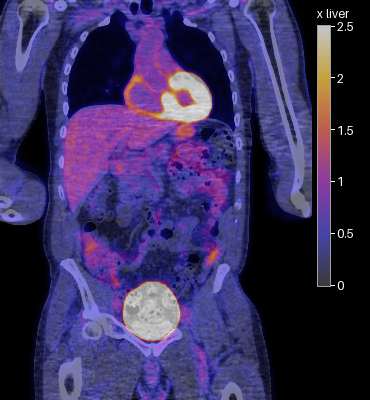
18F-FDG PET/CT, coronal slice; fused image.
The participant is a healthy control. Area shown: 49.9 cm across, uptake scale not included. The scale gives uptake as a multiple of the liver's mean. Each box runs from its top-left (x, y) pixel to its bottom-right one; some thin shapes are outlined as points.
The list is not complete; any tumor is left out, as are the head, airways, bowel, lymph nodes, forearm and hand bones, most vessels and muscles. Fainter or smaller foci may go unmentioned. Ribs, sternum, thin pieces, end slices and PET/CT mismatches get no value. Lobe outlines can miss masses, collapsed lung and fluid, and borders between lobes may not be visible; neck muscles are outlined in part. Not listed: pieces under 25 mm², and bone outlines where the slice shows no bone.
The plane lies in the middle of the trunk.
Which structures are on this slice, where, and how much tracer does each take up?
Outlined structures:
Urinary bladder: (131, 321) to (171, 337); peak above 2.5 times the liver's mean, the top of the scale
Liver: (63, 105) to (176, 217); mean uptake on this slice 1.0 times the whole liver's mean
Left lower lobe: (229, 125) to (233, 129)
Right lower lobe: (68, 113) to (74, 118)
Right middle lobe: (67, 73) to (131, 113); mean uptake 0.2 times the liver's
Left upper lobe: (166, 15) to (233, 126); mean uptake 0.2 times the liver's
Right upper lobe: (70, 15) to (134, 80) and (133, 7) to (134, 11); mean uptake 0.1 times the liver's
Pancreas: (119, 145) to (167, 188); mean uptake 0.8 times the liver's
Stomach: (171, 125) to (195, 143); mean uptake 1.3 times the liver's
Myocardium: outline (176, 79) (193, 79) (203, 84) (207, 89) (210, 106) (201, 118) (185, 119) (181, 116) (171, 115) (165, 109) (161, 95) (166, 97) (182, 113) (196, 114) (204, 109) (202, 89) (198, 85) (191, 83) (177, 85) (173, 83); above 2.5 times the liver's mean, the top of the scale
Right atrium: (124, 73) to (154, 112); mean uptake 1.1 times the liver's
Left ventricle: (161, 82) to (203, 113); above 2.5 times the liver's mean, the top of the scale
Right ventricle: (146, 95) to (170, 118); mean uptake 1.4 times the liver's
Aorta: (135, 34) to (164, 91); mean uptake 0.9 times the liver's
Left external iliac or femoral artery: (180, 303) to (187, 311)
Right iliac artery: (115, 290) to (119, 295)
Left external iliac or femoral vein: (177, 309) to (187, 324); mean uptake 0.9 times the liver's
Right iliac vein: (115, 297) to (121, 311)
Portal and splenic vein: (118, 144) to (125, 151)
Pulmonary artery: (155, 50) to (173, 69); mean uptake 0.9 times the liver's
Left gluteus medius: (229, 289) to (243, 311)
Right gluteus medius: (46, 280) to (67, 336); mean uptake 0.3 times the liver's
Left gluteus minimus: (221, 277) to (229, 292) and (222, 297) to (224, 304)
Right gluteus minimus: (63, 273) to (79, 329); mean uptake 0.4 times the liver's
Left iliopsoas: (186, 273) to (219, 355); mean uptake 0.4 times the liver's
Right iliopsoas: (82, 271) to (112, 311) and (83, 350) to (91, 361); mean uptake 0.4 times the liver's
Left pubic bone: outline (174, 328) (178, 328) (181, 336) (171, 340) (155, 357) (153, 344) (167, 336); mean uptake 0.7 times the liver's
Left ilium: (213, 264) to (229, 292); mean uptake 0.5 times the liver's
Right ilium, acetabulum and pubic bone: outline (65, 258) (71, 258) (78, 268) (95, 303) (96, 310) (111, 315) (133, 336) (139, 338) (145, 344) (150, 344) (150, 352) (147, 357) (126, 337) (106, 335) (101, 324) (89, 317) (83, 317) (84, 305) (77, 281) (60, 264); mean uptake 0.5 times the liver's
Left clavicle: (207, 0) to (216, 2)
Right clavicle: (66, 0) to (75, 0)
Left femur: (221, 381) to (242, 399); mean uptake 0.2 times the liver's
Right femur: (58, 356) to (81, 399) and (82, 321) to (101, 339); mean uptake 0.2 times the liver's
Left humerus: outline (247, 0) (272, 0) (274, 4) (271, 27) (288, 99) (302, 144) (303, 170) (299, 192) (304, 201) (299, 209) (291, 201) (291, 190) (295, 175) (294, 160) (257, 29) (244, 14); mean uptake 0.2 times the liver's
Right humerus: (15, 0) to (48, 71); mean uptake 0.2 times the liver's
Left scapula: (229, 0) to (237, 6)
Right scapula: (54, 0) to (65, 11); mean uptake 0.5 times the liver's
Right ribs: (98, 18) to (109, 25) and (80, 32) to (87, 40) and (71, 47) to (76, 58) and (65, 64) to (70, 74) and (62, 82) to (67, 93) and (63, 103) to (67, 113) and (61, 126) to (64, 137) and (59, 155) to (62, 166) and (58, 185) to (62, 198)
Left ribs: (183, 19) to (196, 25) and (208, 32) to (213, 41) and (220, 50) to (225, 59) and (228, 70) to (232, 80) and (232, 92) to (235, 103) and (235, 113) to (238, 125) and (236, 138) to (241, 148) and (236, 171) to (239, 182) and (235, 199) to (240, 207)
On PET there is increased uptake at (122, 281) to (179, 339), in or next to the urinary bladder (peak above 2.5 times the liver's mean, the top of the scale). The bladder's area of uptake on PET is larger than its outline on the CT.